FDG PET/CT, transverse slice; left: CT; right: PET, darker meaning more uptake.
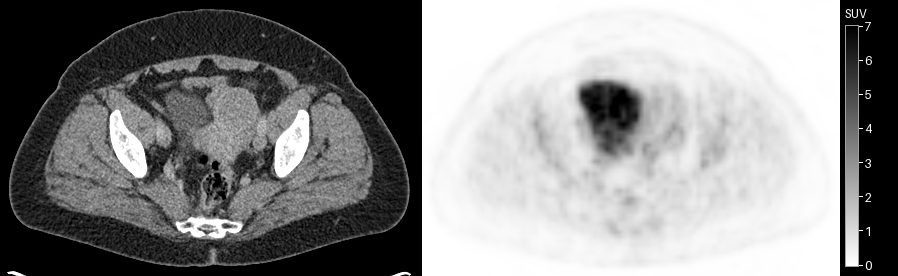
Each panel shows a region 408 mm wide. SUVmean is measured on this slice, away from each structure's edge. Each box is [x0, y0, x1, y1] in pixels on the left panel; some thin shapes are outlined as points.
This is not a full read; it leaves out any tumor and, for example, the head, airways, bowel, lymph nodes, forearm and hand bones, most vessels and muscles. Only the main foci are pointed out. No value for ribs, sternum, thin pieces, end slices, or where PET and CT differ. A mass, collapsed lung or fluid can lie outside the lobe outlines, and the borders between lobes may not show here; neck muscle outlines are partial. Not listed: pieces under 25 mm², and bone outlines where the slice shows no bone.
Pelvis.
Outlined structures:
- Bladder: [167, 92, 207, 143]; peak above the display maximum of SUV 7
- Left iliac artery: [257, 115, 265, 132]
- Right iliac artery: [155, 116, 164, 141]
- Left iliac vein: [252, 130, 265, 149]
- Right iliac vein: [162, 127, 170, 144]
- Left gluteus maximus: [245, 175, 365, 237]; mean SUV 0.7
- Right gluteus maximus: [49, 173, 174, 237]; mean SUV 0.7
- Left gluteus medius: [292, 105, 364, 186]; mean SUV 0.8
- Right gluteus medius: [54, 110, 104, 178]; mean SUV 0.8
- Left gluteus minimus: [300, 107, 324, 168]; mean SUV 0.9
- Right gluteus minimus: outline 95,107 104,112 105,140 125,172 109,166 92,148 88,130; mean SUV 1.0
- Left iliopsoas muscle: [266, 89, 310, 137]; mean SUV 1.0
- Right iliopsoas muscle: [108, 93, 153, 143]; mean SUV 0.9
- Left iliac bone and acetabulum: [275, 111, 309, 177]; mean SUV 1.7
- Right iliac bone: [109, 111, 146, 177]; mean SUV 1.7
- Sacrum: [176, 218, 241, 237]; mean SUV 1.3